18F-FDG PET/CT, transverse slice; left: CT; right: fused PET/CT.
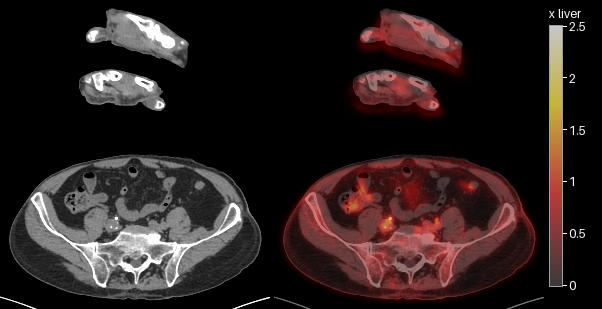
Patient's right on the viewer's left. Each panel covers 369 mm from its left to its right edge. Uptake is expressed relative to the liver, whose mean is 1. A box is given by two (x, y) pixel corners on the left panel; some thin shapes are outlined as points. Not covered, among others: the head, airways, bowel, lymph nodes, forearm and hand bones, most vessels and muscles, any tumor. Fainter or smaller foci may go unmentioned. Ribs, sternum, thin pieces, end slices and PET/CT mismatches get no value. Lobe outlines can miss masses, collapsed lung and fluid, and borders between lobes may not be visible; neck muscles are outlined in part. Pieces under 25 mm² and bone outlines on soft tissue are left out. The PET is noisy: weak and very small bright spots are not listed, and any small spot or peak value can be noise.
Pelvic level.
Left iliac artery at (161, 222)-(166, 227). The right iliac artery is at (108, 217)-(117, 224). Left iliac vein at (149, 219)-(162, 231). Right iliac vein at (106, 223)-(116, 232). Left deep back muscles (140, 270)-(163, 289): mean uptake 0.4 times the liver's. The right deep back muscles are at (110, 272)-(131, 289), mean uptake 0.5 times the liver's. Right gluteus maximus, (63, 263)-(91, 283), mean uptake 0.3 times the liver's. The left gluteus medius is at outline (236, 225) (238, 232) (228, 244) (201, 260) (192, 269) (185, 272) (181, 270) (182, 261) (191, 249) (217, 238), mean uptake 0.3 times the liver's. Right gluteus medius outline (28, 215) (33, 216) (49, 235) (79, 253) (90, 269) (85, 270) (40, 245) (28, 232) (26, 225): mean uptake 0.4 times the liver's. Left iliopsoas (166, 207)-(226, 241): mean uptake 0.3 times the liver's. The right iliopsoas is at (47, 205)-(107, 241), mean uptake 0.4 times the liver's. The left ilium is at outline (231, 203) (239, 208) (240, 222) (185, 250) (177, 264) (176, 278) (170, 286) (168, 285) (165, 269) (177, 245) (192, 244) (214, 234) (227, 215), mean uptake 0.6 times the liver's. Right ilium, outline (38, 192) (41, 194) (50, 223) (59, 233) (77, 244) (94, 242) (96, 255) (104, 260) (108, 269) (104, 286) (99, 285) (94, 279) (91, 264) (83, 253) (67, 240) (49, 231) (43, 224) (31, 201) (32, 196), mean uptake 0.5 times the liver's. The sacrum is at (96, 232)-(176, 280), mean uptake 0.5 times the liver's.